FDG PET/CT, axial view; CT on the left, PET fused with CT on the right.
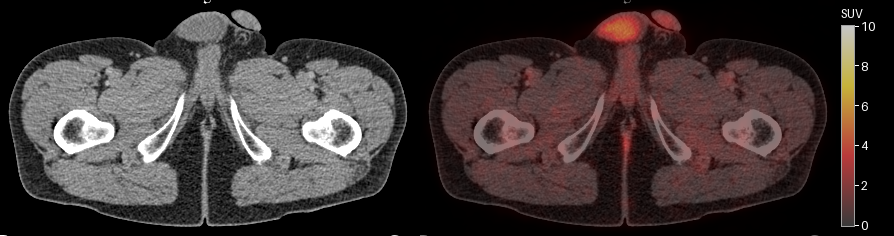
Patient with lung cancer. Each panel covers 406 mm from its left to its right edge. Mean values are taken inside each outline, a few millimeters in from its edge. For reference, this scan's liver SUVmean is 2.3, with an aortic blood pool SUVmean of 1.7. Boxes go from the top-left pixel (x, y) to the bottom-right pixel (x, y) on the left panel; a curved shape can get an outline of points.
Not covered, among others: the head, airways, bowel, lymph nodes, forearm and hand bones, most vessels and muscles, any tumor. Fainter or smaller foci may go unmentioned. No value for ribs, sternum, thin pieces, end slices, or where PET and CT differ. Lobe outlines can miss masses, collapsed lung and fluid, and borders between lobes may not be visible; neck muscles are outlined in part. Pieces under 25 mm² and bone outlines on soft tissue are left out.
The slice passes through the pelvis.
| Structure | Location | Uptake |
|---|---|---|
| left gluteus maximus | (234, 164) to (356, 203) | SUVmean 0.7 |
| right gluteus maximus | (51, 161) to (175, 203) | SUVmean 0.7 |
| left inferior pubic (ischiopubic) ramus and ischium | outline (231, 97) (242, 123) (270, 150) (267, 160) (259, 163) (243, 146) (229, 107) | SUVmean 0.8 |
| right inferior pubic (ischiopubic) ramus and ischium | outline (182, 94) (181, 113) (167, 144) (152, 161) (143, 160) (140, 142) (171, 118) | SUVmean 0.7 |
| left femur | (303, 109) to (361, 155) | SUVmean 0.7 |
| right femur | (54, 109) to (113, 153) | SUVmean 0.8 |
There is also increased uptake at (185, 20) to (213, 38) (peak SUV 5.1 in this picture), outside the named organs.